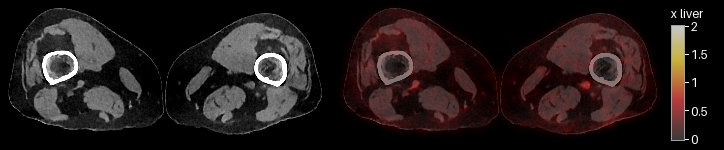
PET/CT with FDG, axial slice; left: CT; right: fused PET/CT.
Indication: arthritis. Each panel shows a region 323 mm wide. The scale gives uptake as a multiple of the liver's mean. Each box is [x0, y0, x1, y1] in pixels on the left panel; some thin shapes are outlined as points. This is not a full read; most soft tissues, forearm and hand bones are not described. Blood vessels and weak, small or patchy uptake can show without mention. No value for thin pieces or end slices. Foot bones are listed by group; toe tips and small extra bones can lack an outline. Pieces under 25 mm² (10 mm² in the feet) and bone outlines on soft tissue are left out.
Thigh level.
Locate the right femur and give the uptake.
At [41, 50, 79, 83]; mean uptake 0.1 times the liver's.
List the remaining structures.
Left femur: [255, 52, 288, 84]; mean uptake 0.1 times the liver's